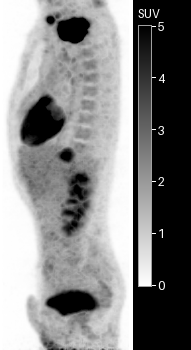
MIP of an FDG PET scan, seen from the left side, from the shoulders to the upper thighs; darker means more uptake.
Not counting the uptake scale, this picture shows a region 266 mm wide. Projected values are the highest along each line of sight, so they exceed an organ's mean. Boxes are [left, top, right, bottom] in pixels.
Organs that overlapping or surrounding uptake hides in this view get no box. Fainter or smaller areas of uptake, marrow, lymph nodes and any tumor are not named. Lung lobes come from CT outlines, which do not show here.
| Structure | Location | Uptake |
|---|---|---|
| heart | [17, 85, 70, 148] | peak above SUV 5, the top of the scale |
| urinary bladder | [46, 289, 97, 320] | peak above SUV 5, the top of the scale |
| kidney region | [55, 169, 95, 242] | peak above SUV 5, the top of the scale |
An area of increased uptake lies at the level of the chest, covering [55, 16, 92, 44]; peak above SUV 5, the top of the scale. A focus of increased uptake lies at the level of the lower neck or upper chest, at [44, 14, 55, 26]; peak above SUV 5, the top of the scale. A focus of increased uptake lies at the level of the lower neck or upper chest, at [55, 11, 61, 19]; peak SUV 4.0 in this picture.